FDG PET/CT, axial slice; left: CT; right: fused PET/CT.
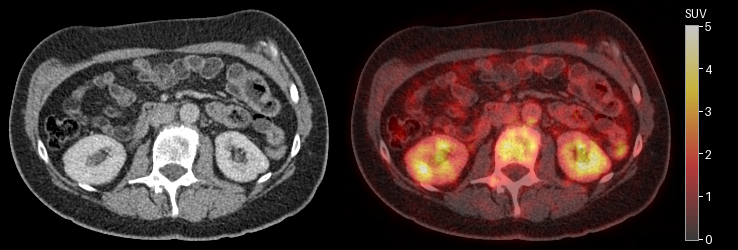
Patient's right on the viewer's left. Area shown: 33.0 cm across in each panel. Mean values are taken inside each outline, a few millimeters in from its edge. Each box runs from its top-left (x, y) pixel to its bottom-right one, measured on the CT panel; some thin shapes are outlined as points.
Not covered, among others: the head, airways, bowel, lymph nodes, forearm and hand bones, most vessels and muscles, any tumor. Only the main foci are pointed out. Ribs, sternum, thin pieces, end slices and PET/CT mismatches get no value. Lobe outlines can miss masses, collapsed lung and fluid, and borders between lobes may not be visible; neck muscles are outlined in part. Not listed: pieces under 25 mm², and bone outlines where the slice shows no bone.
The slice passes through the abdomen.
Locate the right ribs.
At (39, 140) to (47, 159) and (79, 183) to (93, 190).
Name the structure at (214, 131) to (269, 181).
Left kidney, mean SUV 2.9.
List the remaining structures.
Aorta: (179, 103) to (199, 122); mean SUV 1.6
Right paraspinal muscles: (108, 186) to (169, 217); mean SUV 0.5
Right psoas muscle: (131, 143) to (147, 174); mean SUV 0.7
Right kidney: (63, 134) to (126, 184); mean SUV 2.7
Vertebra: outline (182, 126) (195, 131) (198, 137) (190, 167) (167, 162) (156, 169) (170, 182) (176, 182) (190, 171) (196, 180) (176, 186) (173, 197) (176, 213) (173, 214) (171, 195) (164, 184) (159, 184) (156, 190) (155, 185) (131, 180) (149, 177) (153, 171) (157, 135) (165, 128); mean SUV 3.0
Left ribs: (291, 85) to (296, 100) and (291, 135) to (299, 154) and (259, 172) to (270, 181)
Left paraspinal muscles: (179, 185) to (238, 219); mean SUV 0.6
Left psoas muscle: (197, 140) to (212, 174); mean SUV 0.7
IVC: (151, 111) to (173, 125)
On PET there is increased uptake at (236, 154) to (255, 169), in or next to the left kidney (SUV up to 4.5 here). Increased uptake in or close to the right kidney lies at (77, 165) to (85, 173); SUV up to 4.8 here.